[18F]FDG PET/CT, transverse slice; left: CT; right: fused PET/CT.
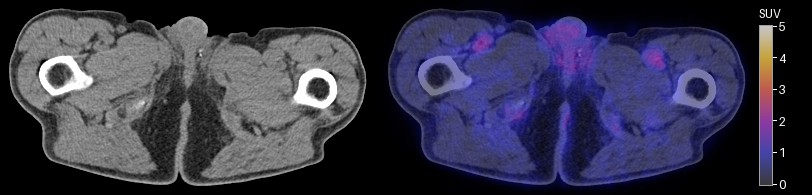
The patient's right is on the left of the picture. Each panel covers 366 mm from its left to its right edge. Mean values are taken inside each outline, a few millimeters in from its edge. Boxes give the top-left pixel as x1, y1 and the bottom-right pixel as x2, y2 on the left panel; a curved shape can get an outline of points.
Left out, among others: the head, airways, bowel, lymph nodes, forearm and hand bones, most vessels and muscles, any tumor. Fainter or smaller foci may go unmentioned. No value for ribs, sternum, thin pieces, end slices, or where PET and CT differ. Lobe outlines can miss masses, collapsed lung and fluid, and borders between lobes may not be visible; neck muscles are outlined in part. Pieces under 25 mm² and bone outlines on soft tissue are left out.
Level of the upper thighs, below the pelvic bones.
On this slice:
Left gluteus maximus: x1=211 y1=117 x2=317 y2=175; SUVmean about 0.6
Right gluteus maximus: x1=59 y1=108 x2=149 y2=170; SUVmean about 0.6
Left femur: x1=291 y1=68 x2=336 y2=108; SUVmean about 0.5
Right femur: x1=39 y1=55 x2=91 y2=95; SUVmean about 0.4